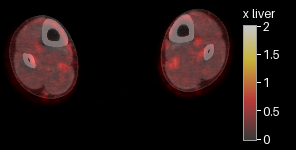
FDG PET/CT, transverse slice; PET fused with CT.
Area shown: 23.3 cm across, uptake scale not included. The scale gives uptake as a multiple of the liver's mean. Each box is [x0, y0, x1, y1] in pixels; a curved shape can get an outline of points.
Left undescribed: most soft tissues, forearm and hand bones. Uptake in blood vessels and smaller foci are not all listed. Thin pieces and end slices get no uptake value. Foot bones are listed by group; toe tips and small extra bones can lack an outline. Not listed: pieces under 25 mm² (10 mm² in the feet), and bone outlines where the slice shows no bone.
Lower legs.
[{"structure": "left fibula", "location": "[203, 44, 213, 60]"}, {"structure": "right fibula", "location": "[23, 53, 34, 67]"}, {"structure": "left tibia", "location": "[169, 14, 194, 43]", "uptake": "mean uptake 0.1 times the liver's"}, {"structure": "right tibia", "location": "[41, 18, 67, 47]", "uptake": "mean uptake 0.1 times the liver's"}]